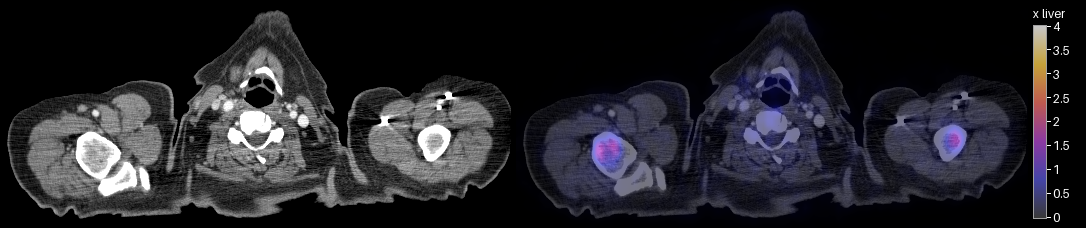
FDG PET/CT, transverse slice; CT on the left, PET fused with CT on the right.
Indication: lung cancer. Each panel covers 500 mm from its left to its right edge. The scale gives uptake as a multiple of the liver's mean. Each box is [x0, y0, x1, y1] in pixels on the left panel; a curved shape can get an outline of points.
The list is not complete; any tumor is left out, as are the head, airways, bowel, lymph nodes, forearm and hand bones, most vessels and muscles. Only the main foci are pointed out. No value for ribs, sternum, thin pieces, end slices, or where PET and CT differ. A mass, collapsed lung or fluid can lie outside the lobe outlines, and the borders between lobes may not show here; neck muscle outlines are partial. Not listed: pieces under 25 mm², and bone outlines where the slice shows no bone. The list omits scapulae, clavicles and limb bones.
Level of the middle cervical spine.
Cervical vertebrae (parts of two levels) at [243, 112, 263, 129] and [240, 115, 250, 133] and [263, 117, 270, 131] and [228, 127, 250, 146] and [263, 127, 282, 146] and [257, 155, 265, 162].
A focus of increased uptake lies in the right arm or shoulder, at [91, 141, 101, 152]; peak uptake 1.7 times the liver's mean. Focal uptake in the right arm or shoulder, at [81, 144, 88, 158]: peak uptake 1.7 times the liver's mean. Focal uptake in the left arm or shoulder, at [436, 134, 443, 144]: peak uptake 1.6 times the liver's mean.